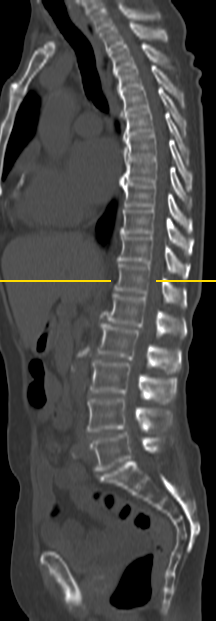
The yellow line on this side view shows where the following axial slice lies.
The slice is at T12.
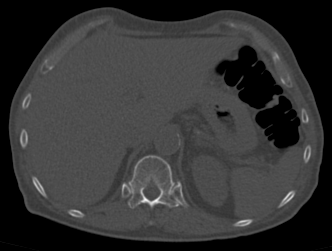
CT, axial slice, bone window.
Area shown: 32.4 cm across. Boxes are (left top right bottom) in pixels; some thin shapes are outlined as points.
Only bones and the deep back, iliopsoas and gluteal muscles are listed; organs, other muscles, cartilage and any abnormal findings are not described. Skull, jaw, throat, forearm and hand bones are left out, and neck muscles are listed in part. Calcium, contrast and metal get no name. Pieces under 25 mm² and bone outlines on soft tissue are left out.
| Structure | Location |
|---|---|
| T12 vertebra | (128 154 178 207) |
| left 7th rib | (280 76 291 86) |
| left 8th rib | (301 108 307 122) |
| left 9th rib | (303 145 310 161) |
| left 10th rib | (279 190 295 207) |
| left 11th rib | (234 219 253 226) |
| left 12th rib | (173 183 189 207) |
| right 7th rib | (42 60 50 72) |
| right 8th rib | (23 93 30 107) |
| right 9th rib | (20 128 27 147) |
| right 10th rib | (33 176 45 196) |
| right 11th rib | (68 209 82 216) |
| right 12th rib | (122 183 130 197) |
| left deep back muscles | (157 208 218 232) |
| right deep back muscles | (93 205 147 226) |